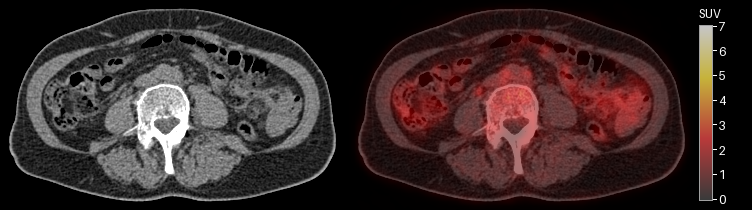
FDG PET/CT, axial view; CT on the left, PET fused with CT on the right.
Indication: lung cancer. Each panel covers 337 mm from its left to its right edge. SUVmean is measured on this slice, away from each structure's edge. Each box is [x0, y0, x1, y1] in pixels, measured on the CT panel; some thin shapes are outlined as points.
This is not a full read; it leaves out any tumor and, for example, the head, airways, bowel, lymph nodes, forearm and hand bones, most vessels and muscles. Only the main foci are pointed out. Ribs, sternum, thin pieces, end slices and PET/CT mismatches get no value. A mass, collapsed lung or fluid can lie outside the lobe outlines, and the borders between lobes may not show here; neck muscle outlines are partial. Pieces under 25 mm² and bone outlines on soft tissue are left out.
Abdomen.
[{"structure": "left common iliac artery", "location": "[173, 70, 183, 80]"}, {"structure": "IVC", "location": "[138, 74, 157, 84]"}, {"structure": "left paraspinal muscles", "location": "[176, 136, 232, 184]", "uptake": "mean SUV 0.8"}, {"structure": "right paraspinal muscles", "location": "[102, 145, 163, 186]", "uptake": "mean SUV 0.8"}, {"structure": "left psoas muscle", "location": "[192, 87, 226, 126]", "uptake": "mean SUV 0.8"}, {"structure": "right psoas muscle", "location": "[107, 96, 132, 132]", "uptake": "mean SUV 0.8"}, {"structure": "vertebrae (parts of two levels)", "location": "[124, 85, 189, 172] and [145, 141, 151, 147]", "uptake": "mean SUV 2.1"}]